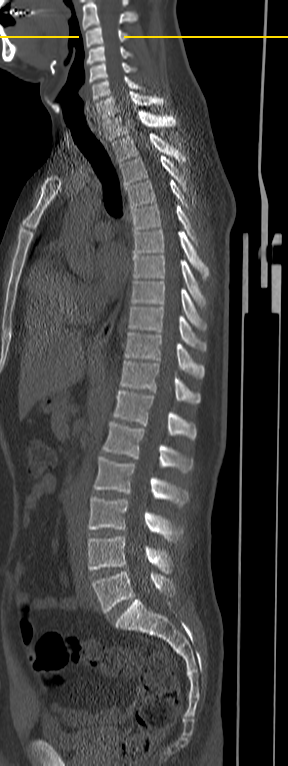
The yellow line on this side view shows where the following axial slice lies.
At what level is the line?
The slice is at C3.
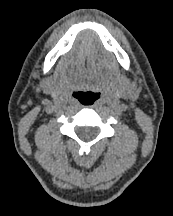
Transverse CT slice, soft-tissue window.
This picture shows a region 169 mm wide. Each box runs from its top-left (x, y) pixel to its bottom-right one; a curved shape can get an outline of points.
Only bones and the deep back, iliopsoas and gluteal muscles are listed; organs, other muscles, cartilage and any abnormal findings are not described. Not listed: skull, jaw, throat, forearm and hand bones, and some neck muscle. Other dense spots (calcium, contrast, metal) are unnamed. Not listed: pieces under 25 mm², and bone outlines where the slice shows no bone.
The C3 vertebra is at outline (83, 108) (92, 108) (103, 125) (109, 118) (116, 121) (108, 124) (113, 134) (91, 144) (87, 154) (84, 151) (79, 154) (79, 142) (62, 134) (60, 127) (63, 122) (57, 120) (64, 116) (65, 121) (72, 124) (74, 116).